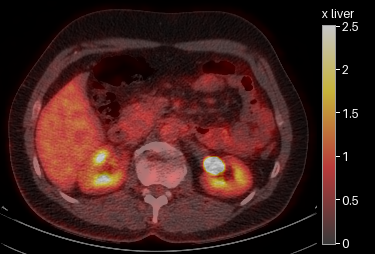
[18F]FDG PET/CT, axial view; fused image.
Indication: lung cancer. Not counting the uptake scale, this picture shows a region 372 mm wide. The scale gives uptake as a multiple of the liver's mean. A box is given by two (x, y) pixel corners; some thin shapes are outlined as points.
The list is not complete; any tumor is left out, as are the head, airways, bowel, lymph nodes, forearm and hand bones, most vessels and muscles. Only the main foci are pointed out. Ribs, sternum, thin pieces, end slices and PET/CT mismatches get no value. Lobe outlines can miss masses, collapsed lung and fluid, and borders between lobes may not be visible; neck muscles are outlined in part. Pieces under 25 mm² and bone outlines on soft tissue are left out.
Abdomen.
The left kidney is at (200, 155)-(252, 196), mean uptake 1.2 times the liver's. Right kidney, (78, 145)-(127, 194), mean uptake 1.5 times the liver's. Liver (36, 73)-(104, 190): mean uptake on this slice 1.0 times the whole liver's mean. Pancreas (123, 101)-(161, 123): mean uptake 0.8 times the liver's. The aorta is at (159, 122)-(179, 140), mean uptake 0.7 times the liver's. Inferior vena cava, (128, 123)-(150, 137), mean uptake 0.8 times the liver's. Left deep back muscles (161, 201)-(225, 231): mean uptake 0.2 times the liver's. The right deep back muscles are at (82, 200)-(150, 227), mean uptake 0.3 times the liver's. Left psoas: (183, 178)-(189, 189). Right psoas at (126, 172)-(135, 186). Vertebrae (parts of two levels): (136, 143)-(175, 153) and (137, 166)-(185, 187) and (145, 196)-(166, 221). Right ribs: (33, 104)-(39, 114) and (33, 157)-(39, 174) and (60, 192)-(76, 202). Left ribs: (272, 162)-(279, 177) and (241, 192)-(254, 204).
On PET there is increased uptake at (204, 157)-(223, 174) and (216, 182)-(223, 183), in or next to the left kidney (highest among them: peak above 2.5 times the liver's mean, the top of the scale). Increased uptake in or close to the right kidney lies at (95, 153)-(104, 162) and (95, 175)-(111, 183); highest among them: peak above 2.5 times the liver's mean, the top of the scale.